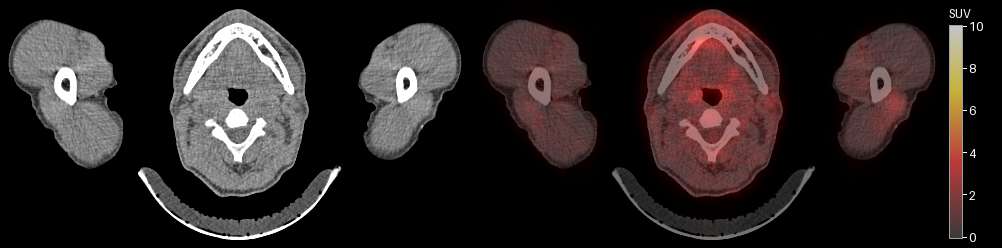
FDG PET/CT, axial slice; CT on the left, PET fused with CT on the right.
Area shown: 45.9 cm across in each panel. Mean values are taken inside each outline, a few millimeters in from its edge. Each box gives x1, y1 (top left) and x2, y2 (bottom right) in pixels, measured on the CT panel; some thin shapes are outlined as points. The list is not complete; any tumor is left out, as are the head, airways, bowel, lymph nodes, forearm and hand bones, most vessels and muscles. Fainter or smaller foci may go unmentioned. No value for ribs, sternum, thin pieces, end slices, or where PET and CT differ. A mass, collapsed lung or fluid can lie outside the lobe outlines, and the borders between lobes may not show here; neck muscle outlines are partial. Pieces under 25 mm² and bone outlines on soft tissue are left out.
Level of the upper cervical spine.
The left humerus is at x1=396 y1=66 x2=417 y2=101, SUVmean 0.7. The right humerus is at x1=54 y1=67 x2=75 y2=104, SUVmean 0.8. Cervical vertebra, x1=226 y1=109 x2=247 y2=126 and outline 258,118 265,121 261,127 264,132 244,150 241,160 235,160 231,149 212,134 215,127 206,125 206,121 213,121 232,143 242,144 248,139, SUVmean 2.2.
Focal uptake at the level of the upper neck, over 4 cm in front of the spine, near the midline, at x1=216 y1=37 x2=248 y2=52: peak SUV 4.3 in this picture. There is a focus of increased uptake at the level of the upper neck, right of the midline, in front of the spine (peak SUV 3.5 in this picture), at x1=216 y1=88 x2=227 y2=100. A focus of increased uptake lies at the level of the upper neck, left of the midline, in front of the spine, at x1=244 y1=84 x2=258 y2=98; peak SUV 3.3 in this picture. A focus of increased uptake lies at the level of the upper neck, left of the midline, in front of the spine, at x1=256 y1=69 x2=261 y2=76; peak SUV 3.1 in this picture. There is a focus of increased uptake at the level of the upper neck, over 4 cm in front of the spine, near the midline (peak SUV 3.0 in this picture), at x1=220 y1=15 x2=247 y2=23.